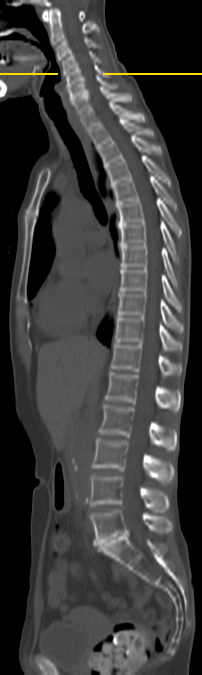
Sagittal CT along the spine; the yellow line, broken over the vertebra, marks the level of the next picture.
The slice is at C5.
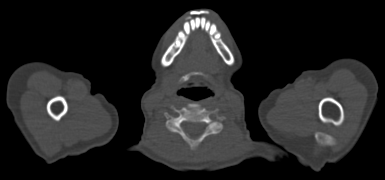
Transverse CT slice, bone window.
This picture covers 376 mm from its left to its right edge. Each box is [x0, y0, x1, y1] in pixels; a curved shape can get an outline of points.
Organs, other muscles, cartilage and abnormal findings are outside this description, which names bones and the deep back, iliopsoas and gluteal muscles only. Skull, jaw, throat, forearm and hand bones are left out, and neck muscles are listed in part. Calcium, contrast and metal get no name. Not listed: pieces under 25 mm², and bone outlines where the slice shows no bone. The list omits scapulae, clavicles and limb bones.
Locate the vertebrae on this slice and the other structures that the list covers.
Anatomy:
- Part of C4: [188, 104, 197, 108]
- C5 vertebra: [165, 107, 225, 149]